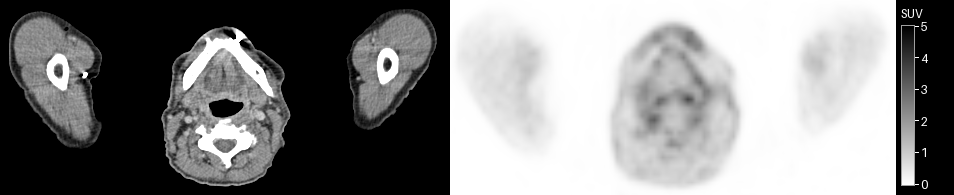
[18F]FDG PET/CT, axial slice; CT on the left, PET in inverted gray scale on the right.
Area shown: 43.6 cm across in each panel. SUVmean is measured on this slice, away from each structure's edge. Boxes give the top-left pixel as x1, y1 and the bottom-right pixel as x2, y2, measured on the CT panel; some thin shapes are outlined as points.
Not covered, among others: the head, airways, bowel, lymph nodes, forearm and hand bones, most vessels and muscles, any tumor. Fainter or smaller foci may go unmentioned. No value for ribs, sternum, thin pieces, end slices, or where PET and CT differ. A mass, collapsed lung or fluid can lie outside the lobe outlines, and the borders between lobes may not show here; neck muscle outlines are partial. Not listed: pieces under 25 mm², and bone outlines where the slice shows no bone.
Level of the upper cervical spine.
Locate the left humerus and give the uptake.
At x1=377 y1=47 x2=397 y2=84; SUVmean about 0.5.
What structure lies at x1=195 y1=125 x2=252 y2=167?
Cervical vertebra, SUVmean about 1.3.
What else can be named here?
Right humerus: x1=47 y1=53 x2=68 y2=90; SUVmean about 0.8
There is a focus of increased uptake at the level of the upper neck, near the midline, in front of the spine (peak SUV 3.6 in this picture), at x1=232 y1=94 x2=243 y2=103. There is a focus of increased uptake at the level of the upper neck, right of the midline, in front of the spine (peak SUV 2.9 in this picture), at x1=206 y1=98 x2=215 y2=105. Focal uptake at the level of the upper neck, over 4 cm in front of the spine, at x1=236 y1=34 x2=242 y2=42: peak SUV 2.8 in this picture.